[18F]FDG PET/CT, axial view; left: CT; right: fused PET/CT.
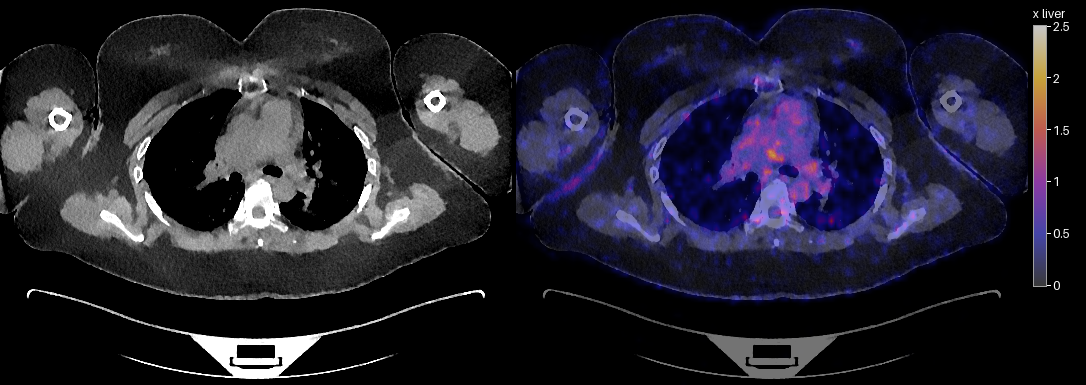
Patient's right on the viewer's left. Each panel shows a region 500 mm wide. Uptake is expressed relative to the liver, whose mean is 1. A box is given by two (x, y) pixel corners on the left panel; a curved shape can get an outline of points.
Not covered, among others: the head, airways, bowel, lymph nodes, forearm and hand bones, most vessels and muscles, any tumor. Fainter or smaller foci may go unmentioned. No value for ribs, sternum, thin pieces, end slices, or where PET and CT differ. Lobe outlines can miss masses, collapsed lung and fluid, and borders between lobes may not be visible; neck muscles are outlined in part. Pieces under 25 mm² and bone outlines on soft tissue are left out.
Chest.
| Structure | Location | Uptake |
|---|---|---|
| lower lobe of the left lung | (281, 192)-(352, 231) | about 0.4 x liver |
| lower lobe of the right lung | (172, 183)-(244, 231) | about 0.3 x liver |
| upper lobe of the left lung | (302, 98)-(367, 208) | about 0.2 x liver |
| upper lobe of the right lung | (143, 90)-(240, 215) | about 0.2 x liver |
| aorta | (230, 115)-(255, 143) and (273, 179)-(295, 201) | about 0.8 x liver |
| pulmonary artery | (231, 101)-(302, 180) | about 0.8 x liver |
| left paraspinal muscles | (264, 228)-(293, 247) | about 0.2 x liver |
| right paraspinal muscles | (221, 227)-(256, 246) | about 0.2 x liver |
| left humerus | (425, 89)-(446, 111) | about 0.2 x liver |
| right humerus | (49, 107)-(71, 129) | about 0.3 x liver |
| left scapula | outline (402, 209) (409, 210) (409, 214) (404, 220) (396, 223) (381, 237) (373, 237) (375, 233) (387, 225) (394, 213) | - |
| right scapula | outline (103, 210) (114, 213) (127, 230) (142, 236) (142, 240) (132, 240) (122, 229) (104, 221) (101, 218) | - |
| sternum | (239, 75)-(265, 93) | - |
| vertebra | (229, 183)-(286, 232) | about 0.5 x liver |
| right ribs | (137, 137)-(150, 158) and (134, 167)-(142, 181) and (144, 193)-(168, 224) and (229, 202)-(244, 227) | - |
| left ribs | (354, 127)-(368, 147) and (368, 157)-(376, 173) and (358, 184)-(370, 210) and (273, 204)-(279, 215) | - |